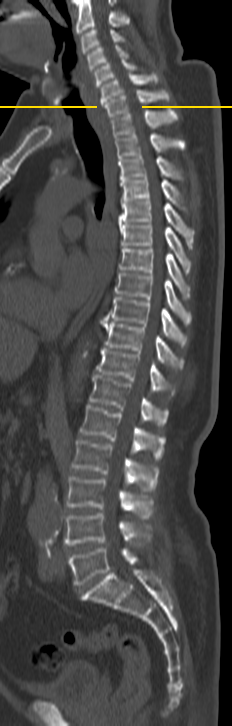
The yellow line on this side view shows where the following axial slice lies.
The line crosses the C7 vertebral body.
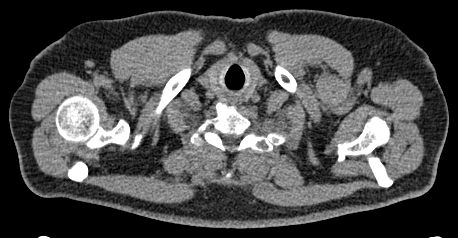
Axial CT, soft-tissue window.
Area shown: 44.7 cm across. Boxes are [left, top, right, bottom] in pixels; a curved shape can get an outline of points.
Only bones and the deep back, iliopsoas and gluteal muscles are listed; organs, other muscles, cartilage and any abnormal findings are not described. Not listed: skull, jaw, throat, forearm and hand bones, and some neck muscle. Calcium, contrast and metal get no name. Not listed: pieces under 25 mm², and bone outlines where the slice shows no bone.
| Structure | Location |
|---|---|
| C7 vertebra | [198, 104, 249, 134] and [206, 133, 223, 149] and [238, 144, 248, 149] |
| part of T1 | [241, 135, 271, 150] and [190, 135, 200, 144] and [209, 133, 220, 140] |
| left 1st rib | [268, 135, 283, 144] |
| left clavicle | [276, 67, 297, 93] |
| right clavicle | outline 184,70 189,72 186,81 160,113 154,116 167,83 and [131, 134, 143, 148] |
| right humerus | [56, 95, 100, 142] |
| left scapula | [338, 117, 392, 186] |
| right scapula | [86, 119, 128, 147] and [67, 162, 87, 180] |
| left deep back muscles | [237, 150, 266, 181] |
| right deep back muscles | [192, 147, 222, 175] |